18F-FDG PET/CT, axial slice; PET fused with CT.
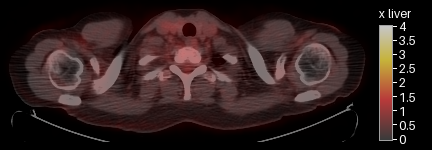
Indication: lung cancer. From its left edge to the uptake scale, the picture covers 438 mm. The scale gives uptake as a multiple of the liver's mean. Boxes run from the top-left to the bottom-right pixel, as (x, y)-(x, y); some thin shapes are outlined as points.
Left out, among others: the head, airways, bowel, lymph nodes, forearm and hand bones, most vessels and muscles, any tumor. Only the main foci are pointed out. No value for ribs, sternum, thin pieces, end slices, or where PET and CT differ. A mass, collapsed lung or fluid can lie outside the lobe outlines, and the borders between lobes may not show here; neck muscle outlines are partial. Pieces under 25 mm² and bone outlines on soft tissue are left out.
Lower neck and top of the chest.
[{"structure": "left upper lobe", "location": "(215, 58)-(224, 63)"}, {"structure": "left thyroid lobe", "location": "(188, 18)-(201, 35)"}, {"structure": "right thyroid lobe", "location": "(173, 19)-(187, 33)"}, {"structure": "left deep back muscles", "location": "(192, 78)-(213, 99)", "uptake": "mean uptake 0.3 times the liver's"}, {"structure": "right deep back muscles", "location": "(160, 77)-(181, 97)", "uptake": "mean uptake 0.3 times the liver's"}, {"structure": "left clavicle", "location": "outline (251, 47) (258, 53) (267, 72) (277, 83) (269, 83) (259, 74) (250, 54)"}, {"structure": "right clavicle", "location": "(92, 60)-(119, 92)", "uptake": "mean uptake 0.3 times the liver's"}, {"structure": "left humerus", "location": "(295, 44)-(330, 85)", "uptake": "mean uptake 0.1 times the liver's"}, {"structure": "right humerus", "location": "(46, 50)-(82, 90)", "uptake": "mean uptake 0.2 times the liver's"}, {"structure": "left scapula", "location": "(296, 89)-(319, 101) and (274, 58)-(285, 81)"}, {"structure": "right scapula", "location": "(59, 93)-(79, 104) and (92, 60)-(97, 71)"}, {"structure": "vertebrae (parts of two levels)", "location": "(174, 47)-(200, 62) and outline (170, 67) (178, 69) (184, 74) (190, 74) (195, 70) (205, 68) (203, 72) (194, 76) (190, 81) (189, 97) (187, 99) (184, 98) (183, 81) and (159, 71)-(170, 80) and (204, 73)-(214, 81)", "uptake": "mean uptake 0.8 times the liver's"}, {"structure": "right ribs", "location": "(139, 56)-(154, 64) and (139, 64)-(167, 81)"}, {"structure": "left ribs", "location": "(223, 55)-(236, 63) and (212, 69)-(229, 81)"}]